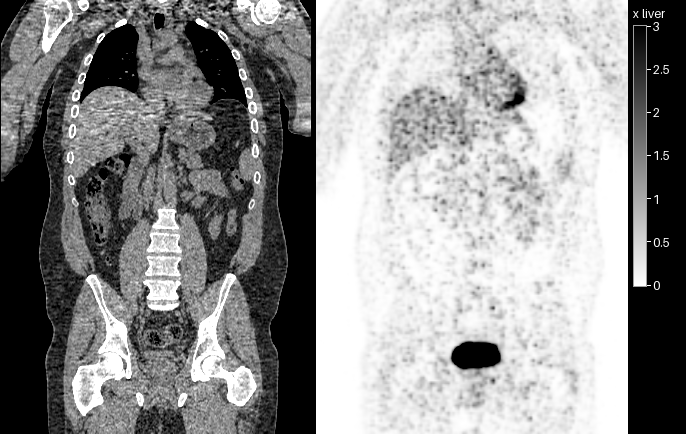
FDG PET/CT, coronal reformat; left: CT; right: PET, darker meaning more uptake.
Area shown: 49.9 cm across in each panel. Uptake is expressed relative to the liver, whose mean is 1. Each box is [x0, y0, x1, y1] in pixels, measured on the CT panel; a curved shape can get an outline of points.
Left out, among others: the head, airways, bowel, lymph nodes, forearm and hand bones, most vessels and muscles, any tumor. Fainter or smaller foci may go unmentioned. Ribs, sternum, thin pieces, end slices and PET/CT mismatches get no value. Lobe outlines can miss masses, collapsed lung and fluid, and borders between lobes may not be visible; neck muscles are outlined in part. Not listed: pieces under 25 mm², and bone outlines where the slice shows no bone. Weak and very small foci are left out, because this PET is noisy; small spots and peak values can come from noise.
The plane lies in the middle of the trunk.
| Structure | Location | Uptake |
|---|---|---|
| left adrenal gland | [179, 167, 186, 185] | - |
| urinary bladder | [143, 350, 159, 358] | peak above 3 times the liver's mean, the top of the scale |
| liver | [73, 88, 168, 178] and [173, 114, 207, 127] | mean uptake on this slice 1.0 times the whole liver's mean |
| left lower lobe | [211, 101, 215, 103] and [243, 104, 246, 106] | - |
| right lower lobe | [79, 94, 86, 102] | - |
| right middle lobe | [81, 67, 137, 94] | mean uptake 0.3 times the liver's |
| left upper lobe | [185, 23, 245, 103] | mean uptake 0.3 times the liver's |
| right upper lobe | [90, 26, 137, 69] | mean uptake 0.2 times the liver's |
| pancreas | [182, 150, 203, 169] | mean uptake 0.7 times the liver's |
| spleen | [238, 150, 252, 181] | mean uptake 0.8 times the liver's |
| stomach | [170, 120, 215, 150] | mean uptake 0.4 times the liver's |
| myocardium | outline 196,78 204,79 212,88 210,99 198,109 178,109 175,106 176,100 179,103 190,104 196,103 202,97 202,88 193,81 | mean uptake 2.5 times the liver's |
| left atrium | [150, 69, 189, 99] | mean uptake 1.0 times the liver's |
| right atrium | [144, 87, 160, 102] | mean uptake 0.6 times the liver's |
| left ventricle | [177, 82, 201, 103] | mean uptake 1.1 times the liver's |
| aorta | [161, 167, 174, 201] and [154, 35, 176, 50] | mean uptake 0.7 times the liver's |
| right iliac vein | [141, 304, 144, 311] | - |
| inferior vena cava | [143, 167, 153, 210] and [146, 98, 164, 116] | mean uptake 0.6 times the liver's |
| portal and splenic vein | outline 126,138 130,138 137,142 140,149 148,159 145,160 140,157 139,154 135,153 130,145 126,143 and [180, 157, 185, 163] | - |
| pulmonary artery | [157, 45, 182, 64] | mean uptake 1.2 times the liver's |
| left gluteus maximus | [241, 425, 246, 433] | - |
| left gluteus medius | [226, 283, 253, 361] | mean uptake 0.2 times the liver's |
| right gluteus medius | [66, 284, 93, 367] | mean uptake 0.2 times the liver's |
| left gluteus minimus | outline 220,317 224,318 225,338 236,358 237,363 235,364 230,363 229,358 221,348 218,334 216,333 216,325 | mean uptake 0.3 times the liver's |
| right gluteus minimus | outline 96,308 105,324 104,338 95,354 88,360 82,361 96,333 96,318 94,317 94,309 | mean uptake 0.3 times the liver's |
| left iliopsoas | [179, 214, 219, 322] | mean uptake 0.1 times the liver's |
| right iliopsoas | [99, 221, 148, 323] | mean uptake 0.1 times the liver's |
| left ilium and acetabulum | outline 227,274 234,274 235,279 229,287 229,292 215,324 215,339 224,357 219,360 208,360 203,364 204,370 210,377 207,380 192,380 191,365 197,340 199,339 200,321 208,317 218,304 220,289 | mean uptake 0.3 times the liver's |
| left inferior pubic (ischiopubic) ramus | [177, 391, 185, 407] | - |
| right ilium and acetabulum | outline 89,274 95,274 105,304 126,328 126,346 128,347 130,364 129,377 117,376 124,365 114,355 104,355 99,352 99,347 103,344 106,336 106,324 96,303 93,290 85,281 | mean uptake 0.3 times the liver's |
| right inferior pubic (ischiopubic) ramus | [136, 391, 142, 405] | - |
| sacrum | [149, 304, 176, 310] | - |
| left femur | [202, 356, 255, 405] | mean uptake 0.1 times the liver's |
| right femur | [72, 352, 122, 415] | mean uptake 0.2 times the liver's |
| left humerus | [255, 0, 280, 24] | mean uptake 0.2 times the liver's |
| right humerus | [42, 0, 72, 52] | mean uptake 0.3 times the liver's |
| left scapula | [236, 0, 259, 24] | mean uptake 0.3 times the liver's |
| right scapula | [78, 0, 87, 9] | mean uptake 0.6 times the liver's |
| vertebrae (parts of five levels) | [158, 0, 165, 2] and [153, 210, 177, 228] and [147, 233, 180, 251] and [145, 257, 180, 275] and [143, 280, 179, 300] | mean uptake 0.4 times the liver's |
| right ribs | [115, 19, 126, 27] and [96, 34, 104, 42] and [84, 54, 91, 64] and [77, 73, 84, 83] and [72, 89, 79, 100] and [71, 106, 78, 116] and [68, 125, 75, 138] and [66, 152, 72, 163] and [68, 176, 73, 184] and [72, 198, 76, 206] | - |
| left ribs | [196, 19, 206, 27] and [218, 31, 226, 40] and [232, 50, 238, 59] and [238, 69, 246, 78] and [244, 88, 251, 97] and [249, 103, 255, 112] and [251, 119, 257, 132] and [252, 145, 258, 156] and [254, 172, 259, 182] and [249, 199, 253, 209] | - |
Increased uptake in or close to the urinary bladder lies at [135, 342, 184, 368]; peak above 3 times the liver's mean, the top of the scale. The bladder's area of uptake on PET is larger than its outline on the CT.